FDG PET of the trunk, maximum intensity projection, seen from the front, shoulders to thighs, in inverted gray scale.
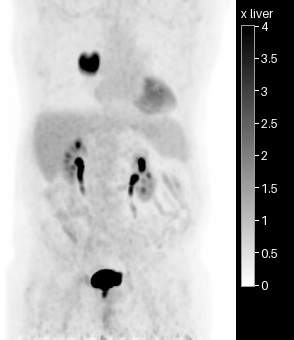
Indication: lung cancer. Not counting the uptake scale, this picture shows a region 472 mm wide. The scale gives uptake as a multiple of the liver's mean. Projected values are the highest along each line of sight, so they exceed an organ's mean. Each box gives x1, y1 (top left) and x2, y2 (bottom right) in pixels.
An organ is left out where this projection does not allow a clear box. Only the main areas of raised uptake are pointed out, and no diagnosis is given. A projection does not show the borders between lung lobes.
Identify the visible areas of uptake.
Heart, x1=90 y1=72 x2=175 y2=125, up to 2.3 x liver. Liver x1=32 y1=112 x2=135 y2=198: around 1.1 on the scale as projected. Spleen x1=129 y1=112 x2=187 y2=165: around 0.8 on the scale as projected. Right kidney, x1=56 y1=134 x2=88 y2=195, peak above the display maximum of 4 x liver. The left kidney is at x1=126 y1=154 x2=170 y2=205, peak above the display maximum of 4 x liver. The bladder is at x1=88 y1=267 x2=123 y2=298, peak above the display maximum of 4 x liver.
There is a focus of increased uptake in the chest, right of the midline (peak above the display maximum of 4 x liver), at x1=76 y1=52 x2=100 y2=75.